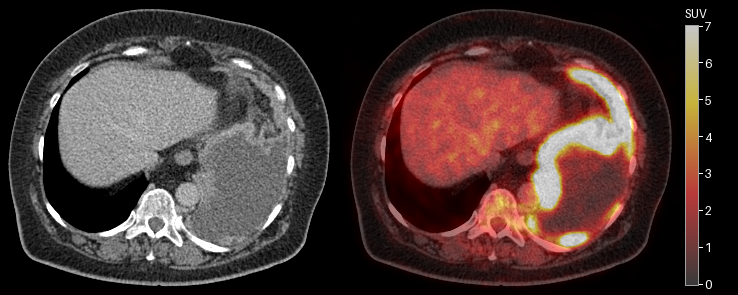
PET/CT with FDG, transverse slice; left: CT; right: fused PET/CT.
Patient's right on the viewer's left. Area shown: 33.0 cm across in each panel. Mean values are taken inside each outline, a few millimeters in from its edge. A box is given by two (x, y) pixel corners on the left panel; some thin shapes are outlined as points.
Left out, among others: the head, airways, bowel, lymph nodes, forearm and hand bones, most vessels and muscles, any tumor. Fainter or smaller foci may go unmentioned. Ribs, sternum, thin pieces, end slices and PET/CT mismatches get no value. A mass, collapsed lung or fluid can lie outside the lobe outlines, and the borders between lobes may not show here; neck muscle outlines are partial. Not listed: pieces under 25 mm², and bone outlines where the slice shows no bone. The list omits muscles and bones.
Lower chest and upper abdomen.
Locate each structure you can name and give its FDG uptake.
Outlined structures:
- Liver: (59, 64)-(212, 183); SUVmean about 2.4
- Right lower lobe: outline (58, 104) (58, 155) (64, 169) (74, 179) (88, 187) (109, 188) (104, 196) (117, 193) (142, 174) (146, 181) (126, 218) (110, 229) (76, 227) (68, 223) (48, 200) (44, 183) (44, 142) (51, 114); SUVmean about 0.6
- Right middle lobe: (70, 70)-(86, 84)
- Aorta: (175, 182)-(195, 196)
- Inferior vena cava: (135, 150)-(158, 166); SUVmean about 1.8
An area of increased uptake lies in the lower chest or upper abdomen, left of the midline, covering (183, 68)-(291, 232); peak over SUV 7, where the scale ends. There is a focus of increased uptake in the lower chest or upper abdomen, left of the midline, next to a left rib (peak over SUV 7, where the scale ends), at (214, 232)-(245, 247). A focus of increased uptake lies in the lower chest or upper abdomen, left of the midline, next to a left rib, at (267, 203)-(276, 216); peak SUV 5.1 in this picture.